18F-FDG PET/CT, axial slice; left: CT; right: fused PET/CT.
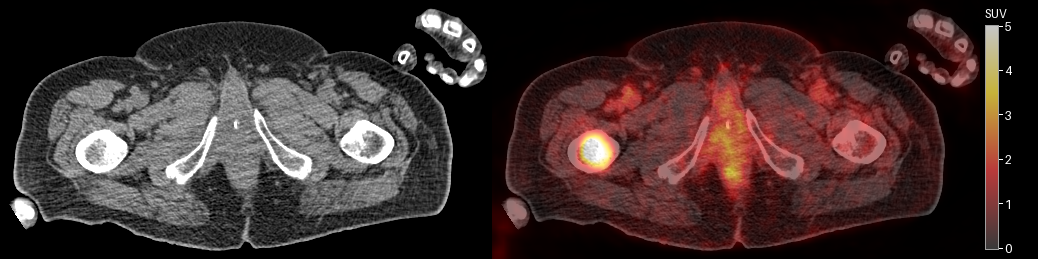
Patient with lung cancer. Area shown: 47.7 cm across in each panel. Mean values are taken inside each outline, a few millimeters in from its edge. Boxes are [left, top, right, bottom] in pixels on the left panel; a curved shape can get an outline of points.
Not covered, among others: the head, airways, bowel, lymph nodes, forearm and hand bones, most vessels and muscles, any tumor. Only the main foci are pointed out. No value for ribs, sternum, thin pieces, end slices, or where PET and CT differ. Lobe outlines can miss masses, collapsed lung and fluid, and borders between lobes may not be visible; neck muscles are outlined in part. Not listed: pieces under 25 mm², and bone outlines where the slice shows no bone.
The slice passes through the pelvis.
Structures:
Left gluteus maximus: [302, 174, 398, 214]; SUVmean 0.5
Right gluteus maximus: [87, 181, 206, 223]; SUVmean 0.6
Left iliopsoas: [345, 111, 361, 123]
Left inferior pubic (ischiopubic) ramus and ischium: outline 254,109 280,143 309,158 310,171 303,179 285,173 274,162 257,131; SUVmean 0.9
Right inferior pubic (ischiopubic) ramus and ischium: outline 213,117 216,117 215,130 201,165 183,183 168,177 168,166 189,155 199,145; SUVmean 1.0
Left femur: [339, 120, 393, 163]; SUVmean 1.2
Right femur: [75, 129, 128, 172]; SUVmean 0.9 outside the focus
Focal uptake in the right femur, at [91, 137, 115, 163]: peak above SUV 5, the top of the scale.